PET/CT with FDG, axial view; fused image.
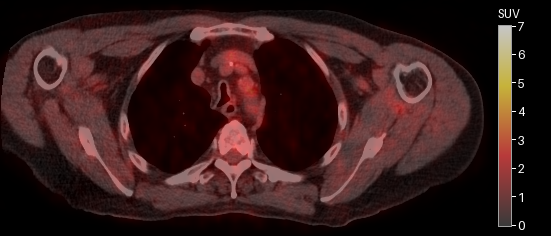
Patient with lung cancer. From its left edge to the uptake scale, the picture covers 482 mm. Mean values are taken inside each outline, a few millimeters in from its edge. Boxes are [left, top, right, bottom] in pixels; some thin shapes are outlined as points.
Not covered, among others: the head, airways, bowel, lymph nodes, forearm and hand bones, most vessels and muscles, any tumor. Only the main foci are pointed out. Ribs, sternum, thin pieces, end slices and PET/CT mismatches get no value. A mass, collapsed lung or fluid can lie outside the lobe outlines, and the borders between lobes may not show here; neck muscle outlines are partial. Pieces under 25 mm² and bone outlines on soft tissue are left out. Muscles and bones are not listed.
Thoracic level.
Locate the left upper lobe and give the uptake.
At [257, 41, 336, 169]; SUVmean 0.5.
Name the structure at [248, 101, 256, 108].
Aorta.
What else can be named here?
Right upper lobe: [129, 42, 225, 171]; SUVmean 0.5